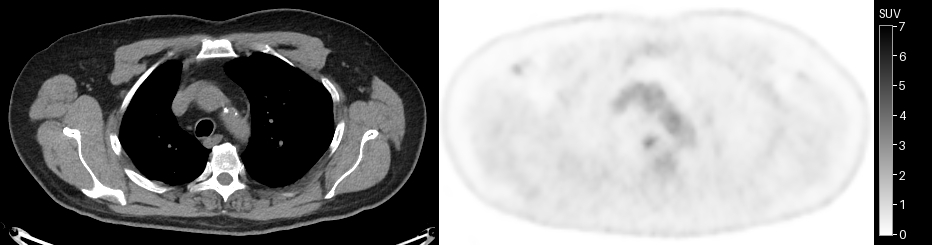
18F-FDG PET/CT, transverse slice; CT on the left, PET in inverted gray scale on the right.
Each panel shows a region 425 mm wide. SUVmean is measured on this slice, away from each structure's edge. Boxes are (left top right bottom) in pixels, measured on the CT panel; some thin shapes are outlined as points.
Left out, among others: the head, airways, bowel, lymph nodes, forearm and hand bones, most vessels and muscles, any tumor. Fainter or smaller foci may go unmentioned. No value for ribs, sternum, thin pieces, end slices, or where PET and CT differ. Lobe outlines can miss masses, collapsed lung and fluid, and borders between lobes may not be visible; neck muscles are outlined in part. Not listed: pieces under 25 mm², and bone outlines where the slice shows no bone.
The slice passes through the chest.
Anatomy and uptake:
Left lower lobe: (242 157 296 186)
Left upper lobe: (228 54 333 177); SUVmean about 0.5
Right upper lobe: (120 61 208 185); SUVmean about 0.6
Aorta: (199 89 218 106) and (231 120 247 136)
Left deep back muscles: (229 191 263 212); SUVmean about 0.7
Right deep back muscles: (184 190 220 211); SUVmean about 0.7
Left scapula: outline 369,130 376,131 376,135 363,144 361,157 356,166 336,185 333,194 327,197 337,180 357,161 363,135
Right scapula: outline 66,127 79,132 82,158 95,177 102,184 122,191 124,202 114,194 92,197 83,191 93,186 93,179 80,159 78,143 63,132
Sternum: (197 41 234 58)
Vertebra: (191 146 245 198); SUVmean about 1.8
Right ribs: (121 69 151 111) and (111 137 120 155) and (200 164 209 178) and (128 172 169 192)
Left ribs: (264 47 292 65) and (323 79 338 101) and (330 125 342 155)